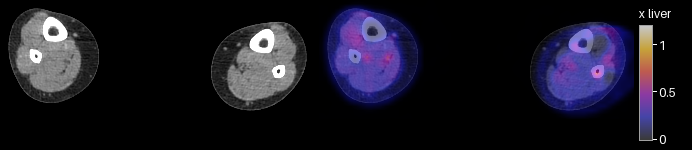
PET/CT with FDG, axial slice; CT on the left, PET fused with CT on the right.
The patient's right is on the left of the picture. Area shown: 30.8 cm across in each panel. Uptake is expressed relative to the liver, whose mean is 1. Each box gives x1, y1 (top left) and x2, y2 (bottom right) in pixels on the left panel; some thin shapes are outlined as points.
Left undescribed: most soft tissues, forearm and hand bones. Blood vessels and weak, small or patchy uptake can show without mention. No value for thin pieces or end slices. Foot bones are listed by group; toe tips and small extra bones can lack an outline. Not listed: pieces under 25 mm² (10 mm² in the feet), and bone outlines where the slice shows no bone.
The slice passes through the lower legs.
Anatomy and uptake:
Left fibula: x1=272 y1=64 x2=285 y2=77
Right fibula: x1=29 y1=49 x2=41 y2=63
Left tibia: x1=250 y1=29 x2=274 y2=53; mean uptake 0.2 times the liver's
Right tibia: x1=42 y1=16 x2=66 y2=42; mean uptake 0.1 times the liver's